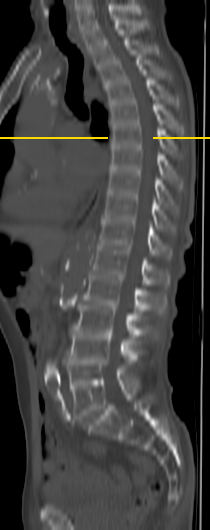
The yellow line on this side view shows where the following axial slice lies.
The line runs through the body of T7.
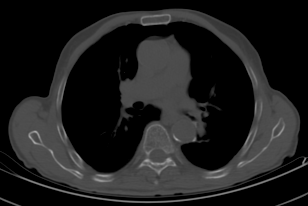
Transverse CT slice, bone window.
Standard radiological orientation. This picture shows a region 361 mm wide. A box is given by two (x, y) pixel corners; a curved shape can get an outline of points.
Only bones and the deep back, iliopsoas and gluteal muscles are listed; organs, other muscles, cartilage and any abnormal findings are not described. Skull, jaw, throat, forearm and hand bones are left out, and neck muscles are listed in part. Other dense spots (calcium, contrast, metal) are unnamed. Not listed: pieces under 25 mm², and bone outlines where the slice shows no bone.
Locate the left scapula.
Outline (280, 120) (284, 124) (281, 133) (273, 138) (266, 148) (254, 159) (238, 167) (237, 165) (241, 161) (251, 159) (267, 145) (272, 129).
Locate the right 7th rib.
At (93, 175)-(112, 181).
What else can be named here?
T7 vertebra: (143, 124)-(172, 154) and (139, 159)-(175, 173)
Left 7th rib: (204, 169)-(226, 178)
Right 5th rib: (57, 126)-(66, 143)
Left 6th rib: (242, 131)-(255, 154)
Left 4th rib: (246, 66)-(257, 87)
Left 5th rib: (255, 101)-(261, 119)
Right scapula: outline (31, 131) (36, 131) (39, 134) (42, 142) (52, 151) (55, 158) (63, 166) (79, 171) (82, 177) (79, 178) (64, 169) (45, 147) (35, 144) (29, 137)
Right 4th rib: (57, 80)-(65, 106)
Left deep back muscles: (162, 169)-(191, 183)
Right 6th rib: (70, 152)-(82, 168)
Right deep back muscles: (127, 168)-(153, 183)
Sternum: (140, 14)-(171, 25)